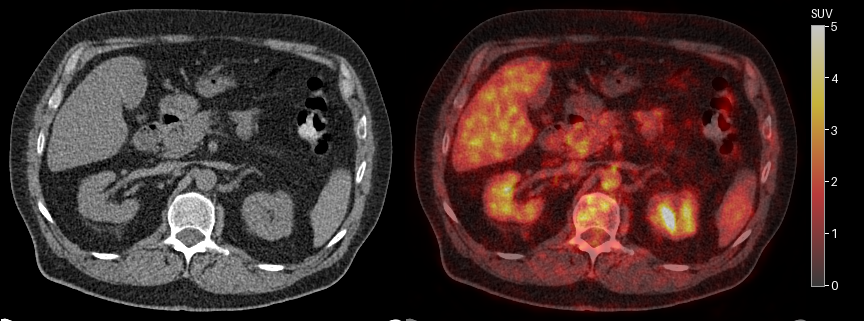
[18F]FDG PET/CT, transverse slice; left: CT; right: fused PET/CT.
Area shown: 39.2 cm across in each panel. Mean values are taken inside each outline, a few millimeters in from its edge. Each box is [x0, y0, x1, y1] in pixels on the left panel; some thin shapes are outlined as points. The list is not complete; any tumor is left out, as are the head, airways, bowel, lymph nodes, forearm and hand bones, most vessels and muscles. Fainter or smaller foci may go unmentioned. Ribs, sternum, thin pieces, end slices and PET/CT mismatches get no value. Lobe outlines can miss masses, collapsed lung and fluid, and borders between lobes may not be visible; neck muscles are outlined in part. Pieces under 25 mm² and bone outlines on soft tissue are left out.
Abdominal level.
Gallbladder [123, 77, 147, 108]: mean SUV 1.0, below the liver. Left kidney, [242, 191, 293, 239], mean SUV 3.0, above the liver. The right kidney is at [77, 171, 138, 222], mean SUV 2.6, similar to the liver. Liver, [46, 56, 144, 170], mean SUV 2.3. The pancreas is at [163, 111, 213, 158], mean SUV 1.9, below the liver. Spleen, [311, 171, 350, 245], mean SUV 1.6, below the liver. Stomach with its contents [160, 94, 198, 119] and [197, 74, 233, 96]: mean SUV 0.8, well below the liver. Aorta [196, 169, 216, 190]: mean SUV 2.6, similar to the liver. IVC: [159, 162, 182, 172]. The left paraspinal muscles are at [193, 256, 276, 290], mean SUV 0.8. Right paraspinal muscles [89, 251, 181, 282]: mean SUV 0.9. Right psoas muscle at [160, 222, 165, 230]. Vertebra, [165, 193, 227, 262], mean SUV 2.4. The right ribs are at [37, 131, 44, 152] and [39, 202, 51, 221] and [92, 253, 118, 258]. The left ribs are at [357, 121, 365, 136] and [357, 160, 364, 181] and [328, 229, 345, 245] and [260, 265, 282, 270].
Increased uptake in or close to the left kidney lies at [256, 206, 269, 230]; peak above the display maximum of SUV 5. On PET there is increased uptake at [99, 187, 105, 193], in or next to the right kidney (SUV up to 4.6 here).